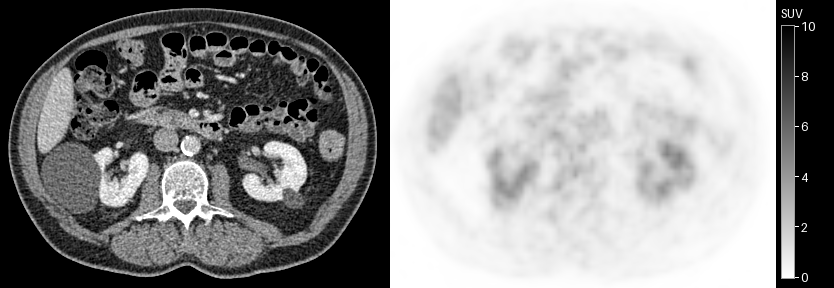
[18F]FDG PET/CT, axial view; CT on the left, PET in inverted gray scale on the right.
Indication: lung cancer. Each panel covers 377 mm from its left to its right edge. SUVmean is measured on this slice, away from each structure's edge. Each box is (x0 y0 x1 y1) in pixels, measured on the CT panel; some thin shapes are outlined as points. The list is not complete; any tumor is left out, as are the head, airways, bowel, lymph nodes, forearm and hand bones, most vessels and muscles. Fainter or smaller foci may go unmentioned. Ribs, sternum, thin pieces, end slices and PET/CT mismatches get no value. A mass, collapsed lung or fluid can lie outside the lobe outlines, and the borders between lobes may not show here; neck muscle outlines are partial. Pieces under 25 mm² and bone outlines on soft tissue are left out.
The slice passes through the abdomen.
| Structure | Location | Uptake |
|---|---|---|
| left kidney | (242 141 306 201) | SUVmean 3.2 |
| right kidney | (95 147 148 206) | SUVmean 3.4 |
| liver | (38 68 74 152) | SUVmean 2.4 |
| pancreas | (162 110 188 124) | - |
| aorta | (181 136 200 155) | SUVmean 2.3 |
| inferior vena cava | (153 128 178 150) | SUVmean 2.3 |
| left deep back muscles | (195 219 260 263) | SUVmean 0.7 |
| right deep back muscles | (113 222 181 263) | SUVmean 0.8 |
| left psoas | (210 165 228 204) | SUVmean 0.8 |
| right psoas | (141 167 158 207) | SUVmean 1.2 |
| vertebra | outline 186,161 194,162 205,173 206,201 213,207 228,211 232,217 216,212 207,223 205,218 196,214 188,226 175,215 165,220 138,218 157,210 164,201 162,178 167,168 | SUVmean 1.9 |
On PET there is increased uptake at (273 145 292 167), in or next to the left kidney (peak SUV 4.9 in this picture). On PET there is increased uptake at (108 182 113 188) and (130 168 136 179), in or next to the right kidney (highest among them: peak SUV 4.5 in this picture).